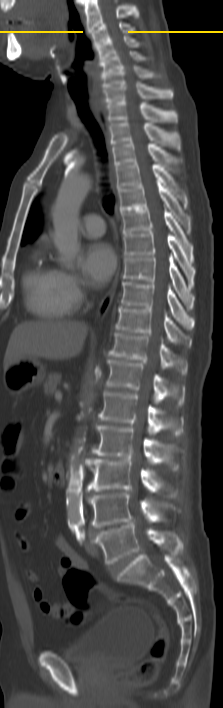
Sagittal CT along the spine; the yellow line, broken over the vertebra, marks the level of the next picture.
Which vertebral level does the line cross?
The line runs through the body of C3.
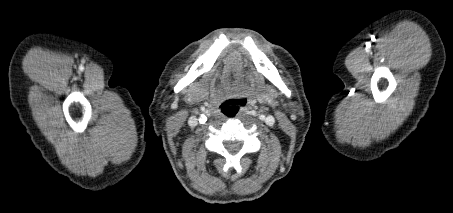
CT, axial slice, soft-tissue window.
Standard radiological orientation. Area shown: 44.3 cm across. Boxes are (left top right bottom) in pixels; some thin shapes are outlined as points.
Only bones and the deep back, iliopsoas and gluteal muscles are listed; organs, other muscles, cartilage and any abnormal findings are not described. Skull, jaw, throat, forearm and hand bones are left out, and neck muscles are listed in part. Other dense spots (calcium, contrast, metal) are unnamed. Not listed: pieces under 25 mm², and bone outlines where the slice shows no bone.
[{"structure": "part of C2", "location": "(228 119 238 123)"}, {"structure": "C3 vertebra", "location": "(206 124 259 170)"}, {"structure": "left humerus", "location": "(371 66 395 102)"}, {"structure": "right humerus", "location": "(63 91 90 132)"}]